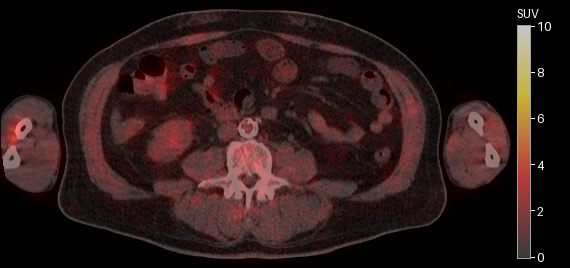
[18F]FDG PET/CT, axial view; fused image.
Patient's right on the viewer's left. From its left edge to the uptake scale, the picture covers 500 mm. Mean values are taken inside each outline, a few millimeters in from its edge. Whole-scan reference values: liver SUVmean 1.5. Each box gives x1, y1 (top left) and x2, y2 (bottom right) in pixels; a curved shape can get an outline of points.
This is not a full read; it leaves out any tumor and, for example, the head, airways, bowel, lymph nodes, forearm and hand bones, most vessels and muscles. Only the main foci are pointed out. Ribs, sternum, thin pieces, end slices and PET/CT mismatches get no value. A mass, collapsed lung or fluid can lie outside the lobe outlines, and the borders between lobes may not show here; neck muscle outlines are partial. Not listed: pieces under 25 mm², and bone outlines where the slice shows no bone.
Abdominal level.
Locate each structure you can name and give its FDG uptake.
The right kidney is at x1=147 y1=119 x2=191 y2=161, SUVmean 2.0, above the liver. The liver is at x1=111 y1=111 x2=119 y2=130. Aorta, x1=238 y1=119 x2=257 y2=134, SUVmean 1.8, above the liver. Inferior vena cava, x1=217 y1=122 x2=237 y2=139, SUVmean 1.4, similar to the liver. Left deep back muscles, x1=254 y1=189 x2=325 y2=241, SUVmean 0.9. Right deep back muscles x1=177 y1=189 x2=243 y2=239: SUVmean 1.1. Left psoas, x1=275 y1=143 x2=314 y2=179, SUVmean 1.3. The right psoas is at x1=183 y1=146 x2=223 y2=178, SUVmean 1.1. Vertebrae (parts of two levels), outline 251,140 268,149 271,174 287,182 274,188 271,198 265,191 255,188 248,205 246,191 242,188 226,196 220,185 198,185 204,180 225,177 229,171 228,151 232,143 and x1=235 y1=191 x2=240 y2=198 and x1=257 y1=192 x2=263 y2=198, SUVmean 2.0.